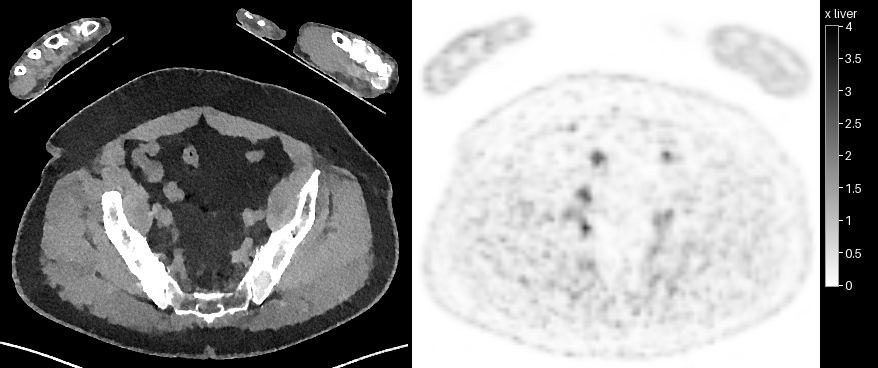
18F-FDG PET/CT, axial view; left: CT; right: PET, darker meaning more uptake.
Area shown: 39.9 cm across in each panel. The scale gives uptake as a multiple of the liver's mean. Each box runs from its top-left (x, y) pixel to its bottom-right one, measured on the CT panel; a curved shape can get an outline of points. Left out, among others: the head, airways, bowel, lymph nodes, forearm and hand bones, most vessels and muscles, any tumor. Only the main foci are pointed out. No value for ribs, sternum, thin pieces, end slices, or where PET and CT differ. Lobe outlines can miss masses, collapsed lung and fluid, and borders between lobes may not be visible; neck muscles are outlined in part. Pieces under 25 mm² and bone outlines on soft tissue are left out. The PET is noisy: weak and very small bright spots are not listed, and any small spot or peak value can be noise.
The slice passes through the pelvis.
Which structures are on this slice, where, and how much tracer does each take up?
Anatomy and uptake:
Left iliac artery: (255, 209) to (263, 219)
Right iliac artery: (153, 201) to (162, 214)
Left iliac vein: (243, 209) to (257, 224)
Right iliac vein: (160, 209) to (171, 225)
Left paraspinal muscles: (229, 317) to (235, 321)
Left gluteus maximus: outline (361, 263) (368, 266) (362, 284) (334, 304) (283, 324) (253, 325) (255, 314) (266, 306); about 0.4 x liver
Right gluteus maximus: (43, 260) to (171, 328); about 0.3 x liver
Left gluteus medius: (289, 180) to (368, 282); about 0.4 x liver
Right gluteus medius: outline (64, 185) (77, 191) (80, 222) (88, 244) (107, 268) (125, 275) (131, 284) (119, 284) (103, 271) (76, 267) (47, 253) (44, 244) (47, 209) (53, 191); about 0.4 x liver
Left gluteus minimus: outline (323, 178) (332, 178) (337, 183) (329, 200) (328, 220) (320, 236) (305, 250) (298, 250) (317, 214) (317, 189); about 0.4 x liver
Right gluteus minimus: outline (89, 181) (98, 189) (100, 224) (122, 262) (96, 247) (90, 239) (84, 214) (84, 188); about 0.4 x liver
Left iliopsoas muscle: (266, 163) to (311, 228); about 0.4 x liver
Right iliopsoas muscle: (104, 168) to (149, 230); about 0.4 x liver
Left iliac bone: outline (316, 170) (319, 173) (312, 226) (296, 245) (286, 269) (269, 295) (257, 304) (253, 299) (251, 280) (260, 253) (271, 236) (296, 215) (300, 193); about 0.6 x liver
Right iliac bone: outline (105, 191) (120, 194) (124, 219) (146, 240) (147, 249) (158, 262) (163, 279) (163, 298) (158, 304) (147, 295) (141, 280) (128, 269) (105, 232) (102, 209); about 0.6 x liver
Sacrum: outline (256, 256) (250, 280) (252, 296) (246, 310) (227, 312) (207, 322) (193, 313) (178, 315) (168, 304) (161, 265) (185, 296) (232, 294) (254, 264); about 0.6 x liver
There is also increased uptake at (169, 191) to (177, 199) (up to 2.5 x liver), outside the named organs.